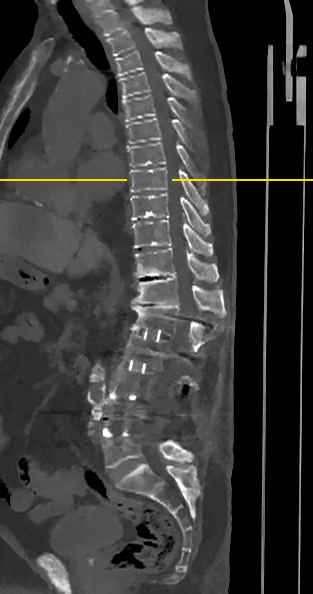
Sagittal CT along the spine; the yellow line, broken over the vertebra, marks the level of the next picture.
Level: T8.
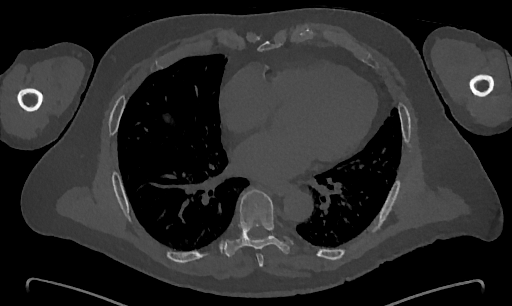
Transverse CT slice, bone window.
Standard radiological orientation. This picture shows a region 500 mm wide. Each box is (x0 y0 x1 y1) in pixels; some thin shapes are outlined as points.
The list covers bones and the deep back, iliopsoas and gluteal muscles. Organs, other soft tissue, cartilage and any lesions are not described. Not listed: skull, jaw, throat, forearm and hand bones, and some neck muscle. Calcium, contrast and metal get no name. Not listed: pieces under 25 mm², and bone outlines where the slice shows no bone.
The part of T7 is at (258 254 263 266). T8 vertebra at (239 190 274 230) and (226 236 283 255). Left 5th rib at (363 54 376 67). Left 6th rib: (398 103 410 142). The left 7th rib is at outline 397,180 399,187 391,209 384,221 372,232 378,224 378,216 388,198 389,191. Left 8th rib: (316 249 344 259). Right 6th rib at (109 96 125 135). Right 7th rib at outline 114,173 119,176 128,203 128,215 131,221 124,215 115,195 114,183 112,182. The right 8th rib is at (167 251 207 262) and (220 241 227 249). The sternum is at (258 41 280 50). Left humerus: (470 73 495 95). Right humerus: (17 87 42 111). The left deep back muscles are at (264 248 314 269). The right deep back muscles are at (203 250 253 272).